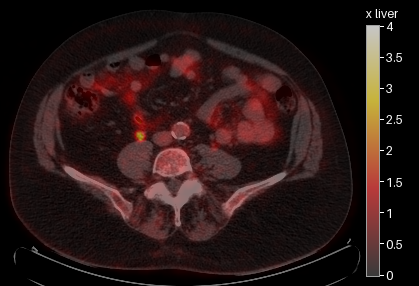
PET/CT with FDG, transverse slice; fused image.
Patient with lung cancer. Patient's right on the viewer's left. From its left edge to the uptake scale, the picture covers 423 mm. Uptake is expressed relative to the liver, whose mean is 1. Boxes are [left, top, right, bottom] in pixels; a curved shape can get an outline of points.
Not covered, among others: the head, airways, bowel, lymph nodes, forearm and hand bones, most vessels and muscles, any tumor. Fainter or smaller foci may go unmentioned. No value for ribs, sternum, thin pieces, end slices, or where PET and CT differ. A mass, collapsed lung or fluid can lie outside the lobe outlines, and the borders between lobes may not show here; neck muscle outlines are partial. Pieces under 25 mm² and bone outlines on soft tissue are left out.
Level of the iliac crests.
| Structure | Location | Uptake |
|---|---|---|
| aorta | [172, 122, 189, 138] | about 0.8 x liver |
| IVC | [153, 131, 171, 145] | about 0.8 x liver |
| left paraspinal muscles | [184, 198, 222, 239] | about 0.3 x liver |
| right paraspinal muscles | [132, 199, 171, 237] | about 0.4 x liver |
| right gluteus medius | outline 77,183 84,183 100,190 109,200 113,213 108,210 103,202 81,190 | - |
| left psoas muscle | [200, 147, 237, 178] | about 0.3 x liver |
| right psoas muscle | [119, 141, 151, 179] | about 0.4 x liver |
| left iliac bone | outline 281,173 285,175 280,180 250,194 230,215 224,211 223,204 239,189 | about 0.7 x liver |
| right iliac bone | outline 64,167 116,190 130,203 128,217 124,219 101,190 71,176 | about 0.7 x liver |
| vertebrae (parts of two levels) | [153, 149, 191, 177] and outline 187,182 198,194 192,194 179,208 177,225 172,205 152,196 161,186 175,198 and [191, 182, 205, 194] and [144, 184, 159, 197] | about 0.9 x liver |
There is also increased uptake at [136, 132, 143, 140] (up to 3.3 x liver), outside the named organs.